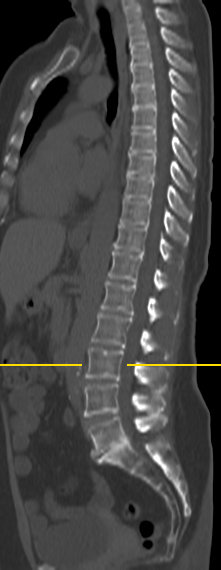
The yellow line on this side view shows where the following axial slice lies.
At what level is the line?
The slice is at L3.
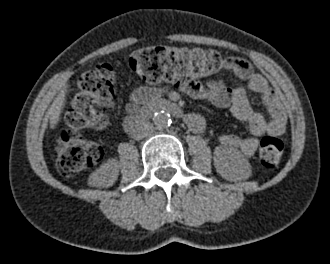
Axial CT, soft-tissue window.
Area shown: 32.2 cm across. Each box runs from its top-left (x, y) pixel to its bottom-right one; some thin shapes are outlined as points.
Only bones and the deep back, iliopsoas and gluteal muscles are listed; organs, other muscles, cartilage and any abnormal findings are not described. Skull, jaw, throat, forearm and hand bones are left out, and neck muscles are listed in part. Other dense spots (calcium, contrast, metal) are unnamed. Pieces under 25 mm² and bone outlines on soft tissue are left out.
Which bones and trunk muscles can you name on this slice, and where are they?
Labeled structures:
L3: outline (158, 134) (178, 139) (183, 148) (184, 166) (211, 181) (201, 178) (176, 180) (169, 188) (169, 201) (164, 188) (155, 183) (149, 187) (136, 184) (122, 190) (144, 173) (142, 147)
Left paraspinal muscles: (175, 184) to (237, 224)
Right paraspinal muscles: (104, 191) to (166, 227)
Left psoas muscle: (187, 136) to (211, 170)
Right psoas muscle: (118, 144) to (138, 180)